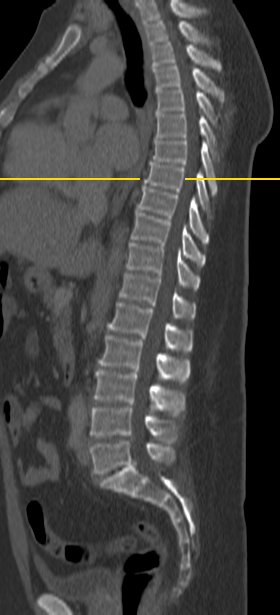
The yellow line on this side view shows where the following axial slice lies.
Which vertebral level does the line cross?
Level: T8.
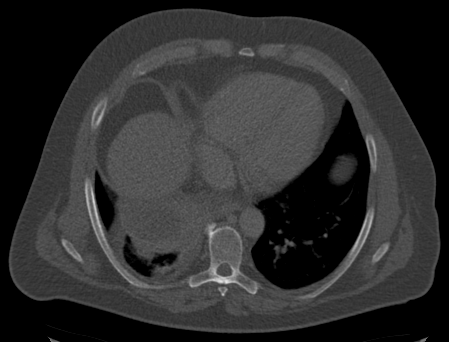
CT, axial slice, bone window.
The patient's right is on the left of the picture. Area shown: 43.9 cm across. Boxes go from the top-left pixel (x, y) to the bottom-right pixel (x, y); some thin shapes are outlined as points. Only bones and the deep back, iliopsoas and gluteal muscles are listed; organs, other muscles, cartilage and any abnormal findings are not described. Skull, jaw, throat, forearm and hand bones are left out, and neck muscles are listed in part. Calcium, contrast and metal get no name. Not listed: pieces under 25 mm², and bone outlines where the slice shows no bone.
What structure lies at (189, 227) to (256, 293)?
T8.
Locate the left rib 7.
At (367, 135) to (375, 171).
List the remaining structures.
Right scapula: (62, 240) to (81, 261)
Left rib 8: outline (370, 209) (372, 221) (369, 231) (349, 267) (318, 295) (297, 298) (321, 288) (342, 268)
Right rib 7: (91, 100) to (105, 130)
Right rib 8: outline (86, 179) (92, 186) (102, 233) (116, 261) (139, 282) (164, 287) (131, 284) (109, 261) (89, 216)
Right paraspinal muscles: (165, 285) to (216, 304)
Left rib 6: (337, 80) to (349, 94)
Left scapula: (373, 244) to (387, 261)
Left paraspinal muscles: (226, 288) to (272, 310)
Part of T7: (218, 287) to (226, 295)
Right rib 6: (133, 65) to (144, 76)